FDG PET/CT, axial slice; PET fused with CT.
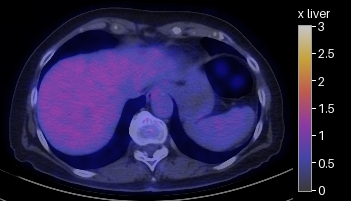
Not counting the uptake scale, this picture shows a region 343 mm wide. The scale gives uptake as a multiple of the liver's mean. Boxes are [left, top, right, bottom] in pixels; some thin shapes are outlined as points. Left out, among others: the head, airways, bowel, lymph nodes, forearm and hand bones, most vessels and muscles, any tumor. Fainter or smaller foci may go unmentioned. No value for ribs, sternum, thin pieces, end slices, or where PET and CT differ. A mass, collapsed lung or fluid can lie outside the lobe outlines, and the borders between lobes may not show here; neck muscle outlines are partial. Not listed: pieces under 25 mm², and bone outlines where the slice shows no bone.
Level of the lung bases and upper abdomen.
Liver [37, 48, 185, 154]: mean uptake on this slice 1.0 times the whole liver's mean. The left lower lobe is at outline 174,106 183,133 198,147 219,153 240,148 232,156 215,163 187,155 180,150 171,136. Right lower lobe outline 142,96 144,104 131,116 127,129 128,142 117,159 94,168 77,168 66,163 52,150 53,148 63,155 74,157 100,151 114,137 125,105 and [41, 62, 50, 77]: mean uptake 0.4 times the liver's. Right middle lobe, [49, 30, 113, 64], mean uptake 0.2 times the liver's. The left upper lobe is at [204, 38, 236, 52]. The spleen is at [184, 106, 254, 150], mean uptake 0.7 times the liver's. Stomach, [174, 70, 214, 119], mean uptake 0.4 times the liver's. Aorta, [151, 94, 173, 116], mean uptake 0.7 times the liver's. The inferior vena cava is at [124, 85, 141, 97]. Left deep back muscles [156, 159, 198, 178]: mean uptake 0.3 times the liver's. The right deep back muscles are at [106, 163, 148, 180], mean uptake 0.3 times the liver's. The vertebrae (parts of two levels) are at [133, 115, 165, 142] and [131, 132, 158, 144] and [154, 147, 166, 155] and [135, 151, 167, 169]. Right ribs at [40, 51, 53, 66] and [31, 89, 36, 106] and [37, 130, 48, 150] and [73, 170, 94, 176]. Left ribs: [219, 34, 229, 42] and [247, 57, 258, 71] and [259, 89, 264, 105] and [253, 122, 262, 139] and [214, 157, 235, 169].